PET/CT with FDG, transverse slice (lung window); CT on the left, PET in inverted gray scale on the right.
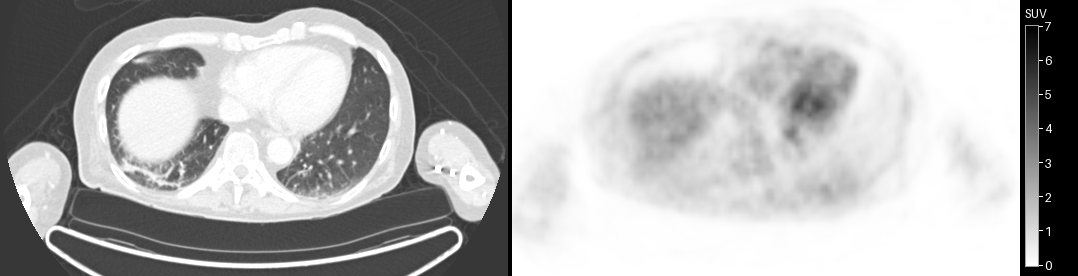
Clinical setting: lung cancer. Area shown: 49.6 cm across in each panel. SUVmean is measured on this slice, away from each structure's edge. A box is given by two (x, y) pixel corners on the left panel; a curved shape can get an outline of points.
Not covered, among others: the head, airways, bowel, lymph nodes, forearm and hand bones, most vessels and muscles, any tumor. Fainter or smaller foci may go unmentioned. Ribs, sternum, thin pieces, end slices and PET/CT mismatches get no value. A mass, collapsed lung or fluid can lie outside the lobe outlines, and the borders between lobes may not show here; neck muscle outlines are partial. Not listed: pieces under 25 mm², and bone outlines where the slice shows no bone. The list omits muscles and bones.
Lower chest and upper abdomen.
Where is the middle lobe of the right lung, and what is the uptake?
At (117, 47)-(205, 80); mean SUV 0.3, well below the liver.
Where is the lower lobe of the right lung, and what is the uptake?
Outline (138, 72) (159, 78) (135, 84) (120, 101) (117, 129) (120, 141) (132, 155) (149, 161) (170, 156) (191, 137) (192, 128) (201, 116) (219, 119) (228, 127) (202, 174) (173, 191) (154, 191) (135, 183) (127, 177) (111, 151) (106, 124) (107, 90) (115, 75); mean SUV 1.1, below the liver.
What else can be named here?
Heart muscle: outline (321, 50) (337, 53) (347, 62) (350, 70) (347, 92) (327, 121) (313, 129) (300, 131) (289, 126) (281, 116) (307, 119) (322, 112) (340, 87) (343, 77) (340, 62) (333, 57) (315, 60) (277, 102) (277, 112) (269, 96) (303, 59); mean SUV 2.4, similar to the liver
Liver: (120, 81)-(191, 155); mean SUV 2.4
Upper lobe of the left lung: (338, 47)-(390, 109); mean SUV 0.3, well below the liver
Left ventricle: (277, 58)-(342, 118); mean SUV 3.2, above the liver
Right ventricle: (240, 44)-(320, 97); mean SUV 1.8, below the liver
Lower lobe of the left lung: (277, 90)-(390, 198); mean SUV 0.9, well below the liver
Right atrium: (218, 65)-(267, 114); mean SUV 1.5, below the liver
IVC: (220, 98)-(248, 121)
Aorta: (268, 138)-(293, 164); mean SUV 1.4, below the liver